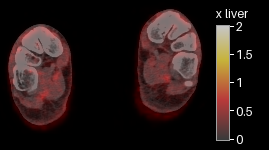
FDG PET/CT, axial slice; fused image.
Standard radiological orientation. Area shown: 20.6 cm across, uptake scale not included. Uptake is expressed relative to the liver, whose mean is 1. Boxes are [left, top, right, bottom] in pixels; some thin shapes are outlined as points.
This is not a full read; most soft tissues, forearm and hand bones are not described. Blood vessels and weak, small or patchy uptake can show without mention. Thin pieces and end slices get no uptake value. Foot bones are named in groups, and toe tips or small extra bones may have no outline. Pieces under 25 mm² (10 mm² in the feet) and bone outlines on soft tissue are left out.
Ankle or foot level.
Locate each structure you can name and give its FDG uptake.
The left metatarsal bones are at [185, 78, 191, 85]. Left tarsal bones [147, 11, 196, 78]: mean uptake 0.1 times the liver's. Right tarsal bones, [13, 26, 62, 90], mean uptake 0.1 times the liver's.